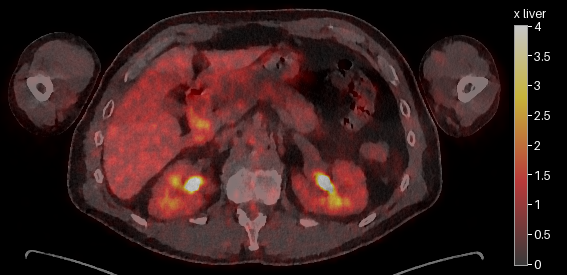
FDG PET/CT, axial view; fused image.
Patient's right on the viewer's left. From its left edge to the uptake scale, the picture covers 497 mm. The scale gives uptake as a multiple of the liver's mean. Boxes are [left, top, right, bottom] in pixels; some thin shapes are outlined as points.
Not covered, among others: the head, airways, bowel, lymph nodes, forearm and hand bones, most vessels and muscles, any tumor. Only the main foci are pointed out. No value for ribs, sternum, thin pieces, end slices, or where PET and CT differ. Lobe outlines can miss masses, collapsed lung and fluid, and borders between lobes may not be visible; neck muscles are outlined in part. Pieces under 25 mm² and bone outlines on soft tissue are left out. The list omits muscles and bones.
Abdominal level.
Structures:
- Gallbladder: [162, 93, 184, 115]; mean uptake 0.7 times the liver's
- Left kidney: [294, 161, 368, 214]; mean uptake 1.4 times the liver's
- Right kidney: [148, 159, 202, 218]; mean uptake 1.4 times the liver's
- Liver: [103, 47, 193, 198] and [198, 46, 265, 83]; here 1.1 times the whole liver's mean
- Pancreas: [214, 84, 316, 132]; mean uptake 0.7 times the liver's
- Stomach: [209, 55, 297, 97]; mean uptake 0.6 times the liver's
- Aorta: [249, 129, 270, 149]; mean uptake 0.6 times the liver's
- Inferior vena cava: [217, 130, 231, 143]
- Portal and splenic vein: [255, 101, 290, 124]
On PET there is increased uptake at [315, 172, 342, 206], in or next to the left kidney (peak above 4 times the liver's mean, the top of the scale). On PET there is increased uptake at [169, 201, 175, 206] and [171, 176, 203, 193], in or next to the right kidney (brightest of these: peak above 4 times the liver's mean, the top of the scale).
Further areas of uptake in the abdomen or pelvis: [197, 120, 208, 127]; peak uptake 2.4 times the liver's mean.